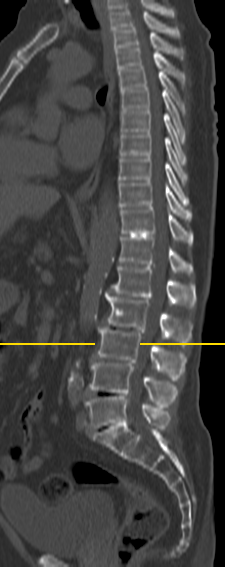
The yellow line on this side view shows where the following axial slice lies.
The line crosses the L3 vertebral body.
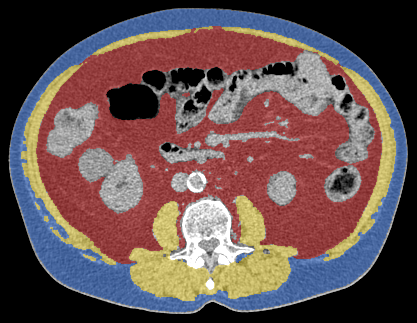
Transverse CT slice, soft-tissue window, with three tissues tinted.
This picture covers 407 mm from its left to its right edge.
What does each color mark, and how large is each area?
Red: visceral fat, 370 cm²
Yellow: skeletal muscle, 140 cm²
Blue: subcutaneous fat, 187 cm²